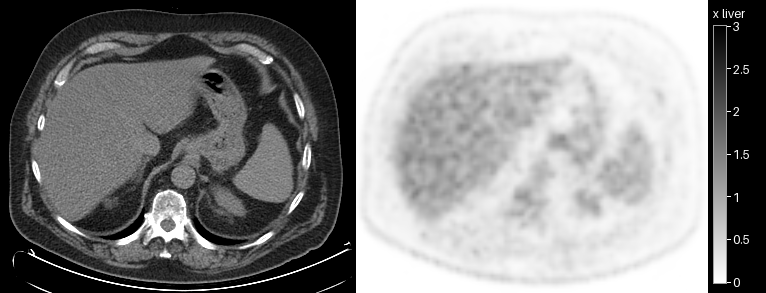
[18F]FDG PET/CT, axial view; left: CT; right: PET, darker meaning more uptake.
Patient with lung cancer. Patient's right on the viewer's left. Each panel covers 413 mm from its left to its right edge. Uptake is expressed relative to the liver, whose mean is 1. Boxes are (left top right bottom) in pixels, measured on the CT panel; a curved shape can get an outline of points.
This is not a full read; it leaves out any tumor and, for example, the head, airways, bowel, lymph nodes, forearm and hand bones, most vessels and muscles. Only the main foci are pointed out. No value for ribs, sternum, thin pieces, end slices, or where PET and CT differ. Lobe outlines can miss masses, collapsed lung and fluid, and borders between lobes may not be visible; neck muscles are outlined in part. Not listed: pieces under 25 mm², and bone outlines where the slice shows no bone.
Lower chest and upper abdomen.
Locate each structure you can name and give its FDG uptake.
Outlined structures:
- Right adrenal: (133 157 150 182)
- Left kidney: (217 192 241 207)
- Liver: (38 57 214 220); mean uptake on this slice 1.0 times the whole liver's mean
- Lower lobe of the left lung: outline 195,221 208,233 218,238 234,240 235,242 217,243 209,241 199,232
- Lower lobe of the right lung: (111 213 142 238)
- Spleen: (233 124 292 202) and (222 203 238 211); about 0.8 x liver
- Stomach with its contents: (189 69 247 171); about 0.6 x liver
- Aorta: (171 165 194 188); about 0.8 x liver
- IVC: (142 139 160 155); about 0.8 x liver
- Left paraspinal muscles: (170 243 222 267); about 0.3 x liver
- Right paraspinal muscles: (100 240 160 261); about 0.4 x liver
- Vertebrae (parts of two levels): (143 190 187 244) and (160 251 169 257); about 0.8 x liver
- Right ribs: (55 80 62 85) and (38 115 43 129) and (32 161 39 181) and (57 217 83 235) and outline 145,218 147,218 147,223 149,225 140,236 123,244 117,243 118,240 135,233 145,223
- Left ribs: (295 95 303 117) and (303 145 310 168) and (289 193 302 212) and outline 187,221 190,222 190,225 196,233 209,243 213,244 215,246 214,248 205,247 199,243 188,232 188,228 186,227 and (240 232 272 248)